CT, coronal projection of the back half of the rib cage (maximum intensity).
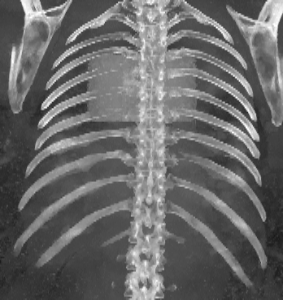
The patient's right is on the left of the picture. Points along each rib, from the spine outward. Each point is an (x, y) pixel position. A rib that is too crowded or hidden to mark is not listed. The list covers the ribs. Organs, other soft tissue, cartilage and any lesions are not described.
Right rib 1: (120, 5) (100, 16)
Left rib 1: (179, 3) (200, 20)
Right rib 2: (122, 17) (81, 28)
Left rib 2: (180, 16) (224, 32)
Right rib 3: (124, 36) (103, 37) (83, 44)
Left rib 3: (182, 34) (203, 36) (224, 45)
Right rib 4: (124, 51) (103, 51) (82, 59)
Left rib 4: (182, 52) (203, 55) (223, 66)
Right rib 5: (123, 68) (102, 70) (81, 78)
Left rib 5: (181, 72) (202, 75) (222, 84)
Right rib 6: (122, 90) (101, 92) (80, 97)
Left rib 6: (180, 92) (201, 95) (222, 104)
Right rib 7: (122, 112) (101, 112) (80, 118)
Left rib 7: (180, 113) (201, 116) (222, 124)
Right rib 8: (122, 133) (101, 134) (80, 141)
Left rib 8: (180, 135) (201, 138) (222, 148)
Right rib 9: (122, 154) (101, 157) (80, 165)
Left rib 9: (179, 156) (201, 161) (221, 172)
Right rib 10: (121, 178) (100, 183) (78, 193)
Left rib 10: (179, 182) (199, 190) (219, 204)
Right rib 11: (119, 205) (98, 215) (76, 229)
Left rib 11: (178, 210) (197, 226) (217, 244)
Right rib 12: (118, 237)
Left rib 12: (176, 238)